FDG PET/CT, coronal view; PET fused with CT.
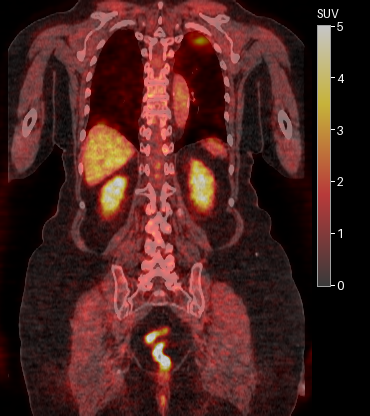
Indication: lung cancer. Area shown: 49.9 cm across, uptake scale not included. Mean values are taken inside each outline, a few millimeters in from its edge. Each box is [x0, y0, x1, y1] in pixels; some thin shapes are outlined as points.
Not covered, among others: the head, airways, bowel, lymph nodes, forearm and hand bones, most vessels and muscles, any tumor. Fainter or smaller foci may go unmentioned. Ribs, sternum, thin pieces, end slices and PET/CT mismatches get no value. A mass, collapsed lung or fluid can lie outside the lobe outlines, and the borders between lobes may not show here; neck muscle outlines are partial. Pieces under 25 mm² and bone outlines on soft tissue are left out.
The plane lies in the back part of the trunk.
| Structure | Location | Uptake |
|---|---|---|
| left kidney | [188, 159, 215, 211] | SUVmean 4.0, above the liver |
| right kidney | [100, 176, 125, 211] | SUVmean 4.5, above the liver |
| liver | [82, 126, 134, 185] | SUVmean 3.0 |
| left lower lobe | [174, 39, 226, 151] | SUVmean 0.6, well below the liver |
| right lower lobe | [86, 60, 142, 149] | SUVmean 0.7, well below the liver |
| left upper lobe | outline 191,36 196,43 201,43 202,41 203,43 204,39 206,41 215,56 218,68 206,61 204,54 197,48 193,40 192,42 184,38 | - |
| right upper lobe | [94, 30, 140, 76] | SUVmean 0.6, well below the liver |
| spleen | [200, 141, 227, 156] | SUVmean 1.8, below the liver |
| aorta | [172, 73, 189, 128] | SUVmean 2.1, below the liver |
| left deep back muscles | [169, 221, 196, 263] and [162, 7, 180, 35] | SUVmean 1.0 |
| right deep back muscles | [120, 227, 145, 274] and [139, 7, 156, 33] | SUVmean 1.1 |
| left gluteus maximus | [202, 283, 254, 400] | SUVmean 1.0 |
| right gluteus maximus | [70, 289, 120, 415] | SUVmean 1.0 |
| left gluteus medius | [202, 270, 213, 299] | SUVmean 0.8 |
| right gluteus medius | [100, 272, 114, 310] | SUVmean 1.1 |
| left ilium | [190, 262, 203, 316] | SUVmean 1.2 |
| right ilium | [110, 264, 128, 319] | SUVmean 1.2 |
| right ischium | [117, 369, 121, 372] | - |
| sacrum | [127, 279, 190, 312] | SUVmean 1.1 |
| left humerus | [278, 111, 291, 138] | SUVmean 0.4 |
| right humerus | [22, 109, 36, 138] | SUVmean 0.7 |
| left scapula | outline 200,15 211,19 217,15 228,17 228,20 222,24 221,29 226,34 228,32 228,36 231,39 232,51 238,56 235,63 232,63 230,59 229,39 | SUVmean 0.9 |
| right scapula | outline 93,13 115,14 105,21 100,29 96,29 90,34 89,38 87,37 84,57 80,61 77,59 77,52 82,50 87,34 100,23 97,18 93,18 | SUVmean 0.9 |
| vertebrae (parts of 17 levels) | [158, 2, 161, 8] and [158, 17, 160, 23] and [174, 24, 177, 29] and [154, 28, 165, 36] and [144, 36, 156, 44] and [161, 37, 172, 46] and [149, 49, 151, 61] and [163, 49, 165, 61] and [147, 69, 166, 83] and [146, 82, 167, 96] and [146, 99, 168, 113] and [146, 114, 166, 126] and [145, 129, 150, 140] and [160, 129, 165, 140] and [162, 144, 167, 155] and [145, 146, 149, 155] and [145, 163, 148, 173] and [164, 163, 168, 173] and [161, 182, 173, 198] and [136, 184, 154, 211] and [162, 201, 164, 209] and [150, 202, 171, 235] and [145, 204, 150, 213] and [175, 208, 181, 214] and [145, 221, 150, 231] and [168, 225, 170, 233] and [149, 232, 168, 254] and [144, 238, 148, 254] and [168, 244, 171, 252] and [145, 251, 171, 271] and outline 170,259 172,259 173,262 173,267 168,272 169,274 173,274 171,280 170,278 166,280 161,274 153,274 149,280 144,280 143,275 148,274 155,268 167,272 and [141, 260, 144, 269] | SUVmean 1.6 |
| right ribs | [108, 21, 135, 31] and [135, 32, 142, 40] and [96, 41, 103, 50] and [141, 49, 146, 55] and [90, 58, 95, 65] and [144, 62, 146, 72] and [86, 73, 91, 81] and [144, 79, 146, 85] and [85, 88, 89, 98] and [143, 94, 146, 102] and [84, 105, 88, 115] and [141, 107, 145, 117] and [140, 126, 144, 136] and [80, 131, 84, 141] and [140, 142, 143, 151] and [77, 163, 81, 173] and [139, 165, 142, 173] and [80, 201, 83, 207] | - |
| left ribs | outline 188,22 192,22 193,24 203,26 209,32 210,35 207,35 199,29 194,29 193,27 185,27 185,24 187,24 and [174, 36, 181, 42] and [214, 45, 220, 53] and [168, 49, 173, 57] and [220, 62, 225, 70] and [166, 64, 168, 72] and [224, 77, 228, 85] and [225, 94, 229, 102] and [168, 111, 170, 119] and [224, 112, 228, 121] and [166, 126, 170, 134] and [227, 135, 231, 145] and [168, 142, 172, 153] and [169, 163, 173, 173] and [230, 165, 232, 173] and [229, 199, 234, 205] | - |
Increased uptake in or close to the left kidney lies at [198, 174, 204, 181], [198, 184, 204, 186] and [199, 197, 205, 200]; brightest of these: peak above SUV 5, the top of the scale. Increased uptake in or close to the right kidney lies at [105, 195, 111, 200], [106, 178, 121, 192] and [113, 189, 118, 194]; brightest of these: peak above SUV 5, the top of the scale.
There is increased uptake outside the named organs at [146, 334, 154, 342] (peak above SUV 5, the top of the scale). Uptake is also increased at [153, 343, 169, 364] (peak above SUV 5, the top of the scale).